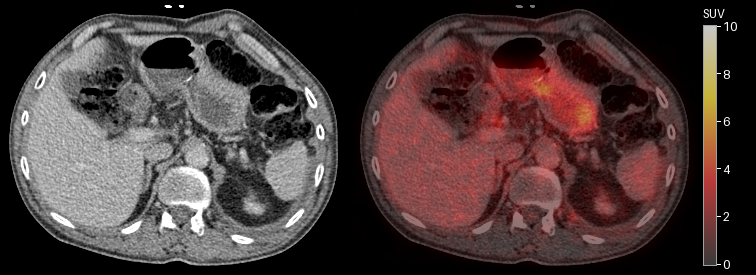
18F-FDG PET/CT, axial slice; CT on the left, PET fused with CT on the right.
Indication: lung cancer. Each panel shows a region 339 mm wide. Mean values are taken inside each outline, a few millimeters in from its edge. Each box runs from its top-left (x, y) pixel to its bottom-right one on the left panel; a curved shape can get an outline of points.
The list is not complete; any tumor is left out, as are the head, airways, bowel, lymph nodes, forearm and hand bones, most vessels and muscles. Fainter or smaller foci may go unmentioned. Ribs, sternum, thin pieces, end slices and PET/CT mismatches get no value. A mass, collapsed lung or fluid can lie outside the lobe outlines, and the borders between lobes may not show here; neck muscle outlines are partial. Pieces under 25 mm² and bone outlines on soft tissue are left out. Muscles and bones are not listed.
Abdominal level.
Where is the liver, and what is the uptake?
At (28, 38) to (153, 228) and (125, 35) to (159, 45); SUVmean 1.9.
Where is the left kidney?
At (245, 192) to (264, 214).
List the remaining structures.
Right adrenal gland: (141, 161) to (154, 191)
Aorta: (185, 145) to (208, 167); SUVmean 1.9
Stomach: (121, 35) to (248, 133); SUVmean 2.5; in or next to it: peak SUV 5.3 in this picture
Left adrenal gland: (225, 146) to (245, 167)
Gallbladder: (58, 69) to (80, 97); SUVmean 1.5
Inferior vena cava: (145, 143) to (171, 160); SUVmean 1.9
Portal and splenic vein: (128, 128) to (153, 140); SUVmean 2.2
Spleen: (265, 141) to (308, 199); SUVmean 1.9